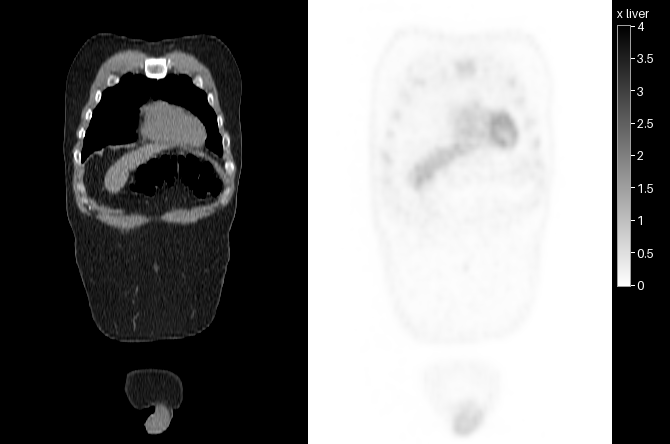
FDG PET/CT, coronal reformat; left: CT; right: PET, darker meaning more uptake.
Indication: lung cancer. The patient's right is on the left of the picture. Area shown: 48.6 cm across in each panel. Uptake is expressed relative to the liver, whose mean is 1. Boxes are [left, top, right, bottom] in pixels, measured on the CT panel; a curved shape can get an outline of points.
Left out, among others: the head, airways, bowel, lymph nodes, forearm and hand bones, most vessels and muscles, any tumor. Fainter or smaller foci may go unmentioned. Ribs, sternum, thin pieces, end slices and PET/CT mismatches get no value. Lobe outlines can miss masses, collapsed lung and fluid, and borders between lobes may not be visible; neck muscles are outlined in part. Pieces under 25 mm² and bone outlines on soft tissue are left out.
The plane lies in the front part of the trunk.
On this slice:
- Liver: outline 147,144 164,144 166,149 153,152 136,168 130,168 124,187 120,187 117,193 109,193 103,183 107,169 116,162 116,159 123,156 127,150 138,150 139,147 146,147; mean uptake on this slice 0.8 times the whole liver's mean
- Right middle lobe: [81, 91, 148, 158]; mean uptake 0.1 times the liver's
- Left upper lobe: outline 166,75 187,75 188,78 192,78 195,88 204,91 207,102 213,109 217,119 217,130 221,138 222,152 216,152 215,149 210,149 207,146 205,143 207,140 207,128 204,122 201,121 200,116 195,115 192,108 188,108 187,105 181,105 180,102 171,102 170,99 164,99 163,96 152,96 157,87 158,78 165,78; mean uptake 0.2 times the liver's
- Right upper lobe: [100, 72, 154, 102]
- Myocardium: [180, 116, 206, 146]
- Left ventricle: [188, 125, 201, 143]; mean uptake 0.8 times the liver's
- Right ventricle: [142, 103, 185, 143]; mean uptake 0.7 times the liver's
- Sternum: [145, 59, 166, 77]
- Right ribs: [108, 78, 112, 83] and [96, 91, 100, 102] and [86, 109, 91, 118] and [79, 128, 84, 137] and [75, 150, 80, 162]
- Left ribs: [208, 94, 212, 102] and [218, 116, 221, 124] and [223, 138, 229, 146] and [226, 163, 233, 168]